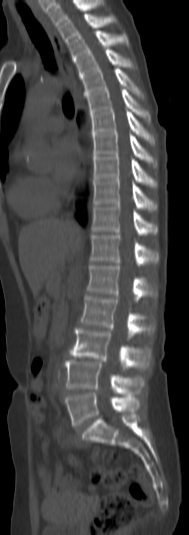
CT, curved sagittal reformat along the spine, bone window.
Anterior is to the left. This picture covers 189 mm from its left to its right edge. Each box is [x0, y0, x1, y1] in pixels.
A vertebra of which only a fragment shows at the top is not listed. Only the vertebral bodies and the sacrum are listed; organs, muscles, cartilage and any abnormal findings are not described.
C7 at [41, 0, 51, 9] (cut by the top edge). T1 at [50, 9, 65, 22]. T2: [59, 23, 75, 39]. T3: [69, 39, 86, 56]. T4 at [76, 55, 95, 73]. T5 at [83, 73, 104, 91]. T6: [88, 92, 110, 111]. The T7 vertebra is at [92, 112, 115, 131]. T8: [94, 134, 117, 153]. The T9 vertebra is at [94, 157, 119, 178]. T10: [94, 182, 119, 203]. T11 at [93, 207, 119, 231]. T12: [92, 235, 119, 259]. L1 at [89, 266, 119, 293]. L2 at [83, 297, 116, 327]. The L3 vertebra is at [73, 331, 109, 358]. L4 at [67, 361, 99, 388]. L5: [66, 394, 96, 424]. Sacrum and coccyx at [83, 415, 168, 512].